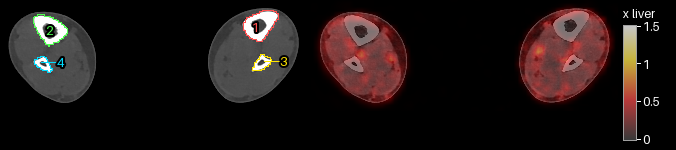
PET/CT with FDG, axial slice (bone window); left: CT; right: fused PET/CT.
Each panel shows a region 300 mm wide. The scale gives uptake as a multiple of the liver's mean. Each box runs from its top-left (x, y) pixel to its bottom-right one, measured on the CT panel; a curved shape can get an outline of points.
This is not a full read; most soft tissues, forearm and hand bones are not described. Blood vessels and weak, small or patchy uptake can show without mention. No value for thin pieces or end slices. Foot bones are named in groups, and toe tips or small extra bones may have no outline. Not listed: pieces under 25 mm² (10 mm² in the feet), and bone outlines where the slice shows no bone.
Lower legs.
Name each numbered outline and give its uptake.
1: left tibia, mean uptake 0.1 times the liver's
2: right tibia, mean uptake 0.1 times the liver's
3: left fibula
4: right fibula